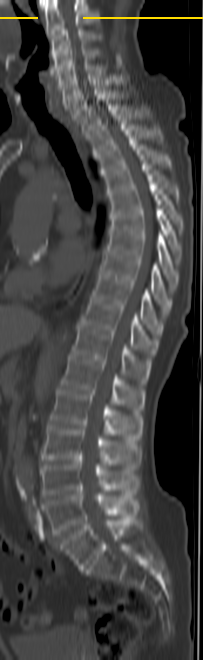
Sagittal CT along the spine; the yellow line, broken over the vertebra, marks the level of the next picture.
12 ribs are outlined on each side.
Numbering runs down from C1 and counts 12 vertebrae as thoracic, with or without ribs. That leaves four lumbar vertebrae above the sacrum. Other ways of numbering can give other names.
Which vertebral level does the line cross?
The slice is at C2.
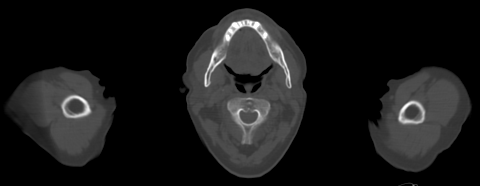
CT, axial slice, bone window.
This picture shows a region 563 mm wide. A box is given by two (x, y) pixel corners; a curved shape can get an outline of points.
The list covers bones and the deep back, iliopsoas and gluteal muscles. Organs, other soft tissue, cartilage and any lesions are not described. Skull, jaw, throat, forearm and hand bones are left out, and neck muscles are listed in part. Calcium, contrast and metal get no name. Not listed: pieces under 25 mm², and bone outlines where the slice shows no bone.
Part of C1: (227, 101)-(230, 109). C2 vertebra: (230, 98)-(269, 143). Left humerus at (398, 99)-(425, 124). Right humerus at (60, 93)-(90, 118).